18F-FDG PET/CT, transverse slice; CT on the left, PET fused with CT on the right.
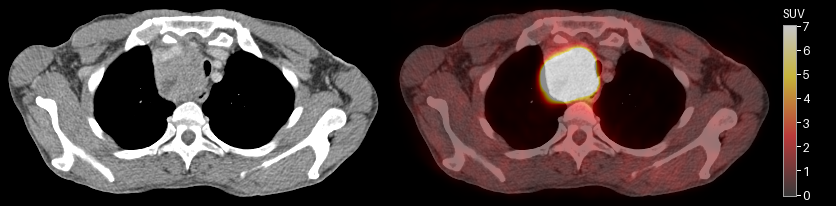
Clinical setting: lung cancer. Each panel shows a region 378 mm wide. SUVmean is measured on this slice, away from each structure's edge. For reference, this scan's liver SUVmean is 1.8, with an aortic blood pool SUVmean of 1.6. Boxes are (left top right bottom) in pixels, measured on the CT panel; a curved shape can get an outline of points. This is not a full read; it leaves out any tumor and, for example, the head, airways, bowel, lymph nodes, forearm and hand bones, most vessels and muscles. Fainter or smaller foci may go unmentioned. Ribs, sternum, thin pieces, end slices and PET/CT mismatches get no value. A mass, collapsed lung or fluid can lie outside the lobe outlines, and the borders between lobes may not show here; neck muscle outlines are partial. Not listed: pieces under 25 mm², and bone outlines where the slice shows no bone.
Thoracic level.
Outlined structures:
- Left upper lobe: (204 53 292 147); SUVmean 0.3, well below the liver
- Right upper lobe: (95 47 172 147); SUVmean 0.3, well below the liver
- Left deep back muscles: (193 153 221 175); SUVmean 0.9
- Right deep back muscles: (152 153 183 175); SUVmean 0.9
- Left clavicle: (209 32 232 46)
- Right clavicle: (163 35 175 42)
- Left scapula: outline 330,108 340,109 345,122 327,135 329,149 317,177 308,175 316,158 310,146 267,164 301,141; SUVmean 1.0
- Right scapula: outline 38,96 55,102 59,127 73,145 79,149 88,145 95,147 102,157 100,163 112,174 111,180 92,164 94,155 89,150 83,150 84,158 76,157 68,169 53,164 63,149 49,113 36,102; SUVmean 0.8
- Sternum: (163 16 222 36)
- Vertebrae (parts of two levels): (173 102 203 124) and outline 181,125 185,127 180,133 184,144 191,145 195,141 196,133 192,127 198,127 201,136 217,145 223,153 219,155 212,150 199,149 188,166 175,150 158,153 162,145 175,138; SUVmean 1.3
- Right ribs: (124 18 164 50) and (89 68 103 92) and (89 119 101 138) and outline 169,123 174,129 172,135 151,152 129,158 116,155 115,153 121,151 138,150 155,144 167,131
- Left ribs: outline 223,19 235,21 245,28 261,56 242,49 238,42 236,28 223,26 and (283 70 297 87) and (287 108 300 127) and outline 205,123 209,130 229,147 252,150 267,144 274,144 274,146 260,155 233,152 224,149 204,133
An area of increased uptake lies in the chest, near the midline, next to the right upper lobe and the spine, covering (147 43 209 110); peak above SUV 7, the top of the scale.